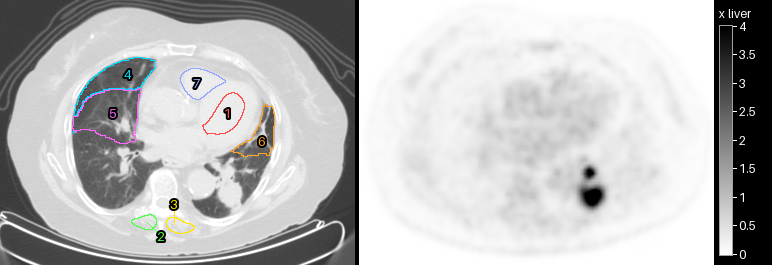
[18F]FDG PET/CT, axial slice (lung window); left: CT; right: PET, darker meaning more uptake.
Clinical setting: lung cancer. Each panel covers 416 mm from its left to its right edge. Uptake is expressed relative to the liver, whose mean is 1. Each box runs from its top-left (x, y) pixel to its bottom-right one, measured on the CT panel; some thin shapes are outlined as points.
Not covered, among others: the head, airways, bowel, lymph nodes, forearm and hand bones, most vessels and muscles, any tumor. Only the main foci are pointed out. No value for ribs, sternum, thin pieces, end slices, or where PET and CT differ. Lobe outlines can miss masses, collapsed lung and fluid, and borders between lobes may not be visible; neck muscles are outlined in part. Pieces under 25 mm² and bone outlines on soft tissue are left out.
Chest.
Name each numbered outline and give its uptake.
1: left ventricle, mean uptake 0.7 times the liver's
2: right deep back muscles, mean uptake 0.4 times the liver's
3: left deep back muscles, mean uptake 0.5 times the liver's
4: right upper lobe, mean uptake 0.2 times the liver's
5: right middle lobe, mean uptake 0.4 times the liver's
6: left upper lobe, mean uptake 0.4 times the liver's
7: right ventricle, mean uptake 0.7 times the liver's
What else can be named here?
Left lower lobe: outline (228, 152) (243, 157) (259, 154) (270, 157) (249, 197) (248, 186) (239, 180) (240, 171) (234, 163) (223, 164) (220, 179) (216, 182) (216, 177) (205, 167) (206, 163) (217, 167) (216, 157) and (192, 188) to (229, 217); mean uptake 0.4 times the liver's
Right lower lobe: (73, 130) to (161, 208); mean uptake 0.3 times the liver's
Myocardium: (197, 82) to (255, 145); mean uptake 0.6 times the liver's
Left atrium: (155, 124) to (205, 157); mean uptake 0.8 times the liver's
Right atrium: (140, 84) to (153, 107)
Aorta: (151, 87) to (185, 119) and (187, 170) to (214, 197); mean uptake 0.8 times the liver's
Left scapula: (265, 166) to (294, 193)
Right scapula: (48, 153) to (65, 179)
Sternum: (166, 44) to (196, 55)
Vertebrae (parts of two levels): (134, 172) to (186, 219) and (159, 221) to (162, 230)
Right ribs: (72, 81) to (84, 99) and (64, 115) to (70, 136) and (66, 141) to (74, 173) and outline (74, 180) (92, 203) (110, 214) (99, 213) (93, 210) (75, 189) (76, 187) (73, 184)
Left ribs: (236, 61) to (243, 67) and (271, 99) to (280, 122) and (270, 145) to (279, 167) and (252, 178) to (267, 199) and (201, 214) to (240, 225)
A focus of increased uptake lies in the left lung field, in or next to the left lower lobe, at (218, 165) to (246, 210); peak over 4 x liver, where the scale ends.